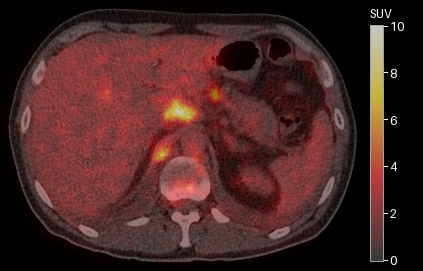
FDG PET/CT, axial slice; fused image.
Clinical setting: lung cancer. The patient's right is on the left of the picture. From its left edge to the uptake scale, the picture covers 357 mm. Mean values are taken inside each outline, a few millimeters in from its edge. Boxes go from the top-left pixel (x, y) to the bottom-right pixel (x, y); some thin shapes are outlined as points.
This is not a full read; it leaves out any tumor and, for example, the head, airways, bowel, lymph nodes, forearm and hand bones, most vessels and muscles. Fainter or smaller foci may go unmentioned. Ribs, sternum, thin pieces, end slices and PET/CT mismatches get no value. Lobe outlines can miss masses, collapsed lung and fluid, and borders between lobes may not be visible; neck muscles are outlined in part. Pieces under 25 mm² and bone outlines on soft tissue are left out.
The slice passes through the abdomen.
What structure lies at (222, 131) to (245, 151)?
Left adrenal gland.
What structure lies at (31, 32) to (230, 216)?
Liver, SUVmean about 2.1 away from the focus.
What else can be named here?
Inferior vena cava: (146, 112) to (165, 128)
Left ribs: (325, 66) to (331, 85) and (334, 108) to (342, 127) and (320, 177) to (333, 202) and (211, 208) to (228, 222) and (269, 226) to (288, 238)
Left deep back muscles: (191, 222) to (259, 251); SUVmean about 0.7
Stomach: (208, 38) to (262, 81); SUVmean about 0.6
Right ribs: (34, 62) to (44, 82) and (22, 106) to (30, 130) and (35, 180) to (51, 207) and (128, 219) to (147, 225) and (78, 225) to (96, 236)
Left kidney: (240, 166) to (271, 193); SUVmean about 1.9
Spleen: (269, 111) to (331, 210); SUVmean about 1.9
Right deep back muscles: (111, 220) to (179, 250); SUVmean about 0.6
Vertebrae (parts of two levels): (170, 157) to (192, 163) and (161, 183) to (209, 199) and (172, 213) to (199, 247)
Aorta: (180, 126) to (207, 154); SUVmean about 2.2
Pancreas: (222, 86) to (276, 144); SUVmean about 1.4
Right adrenal gland: (142, 129) to (158, 159)
Focal uptake at the edge of the liver, at (164, 98) to (197, 122): peak over SUV 10, where the scale ends. A focus of increased uptake lies in the abdomen, near the midline, next to the spine, at (184, 185) to (191, 189); peak SUV 4.4 in this picture. At the edge of a vertebra, degenerative change or muscle can take up FDG; infection, inflammation or a tumor can look the same.
There is increased uptake at (153, 144) to (169, 161) and (209, 87) to (220, 101) (highest among them: peak SUV 7.0 in this picture).